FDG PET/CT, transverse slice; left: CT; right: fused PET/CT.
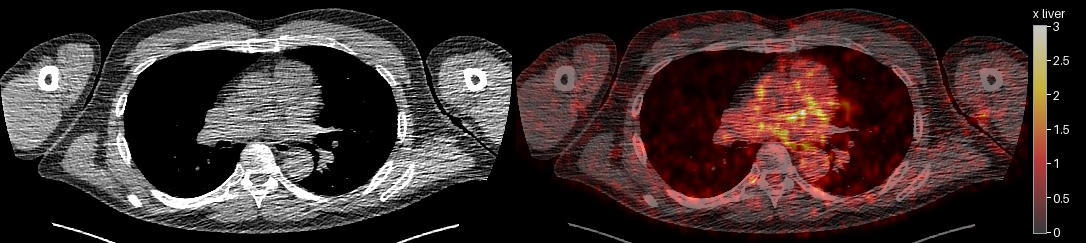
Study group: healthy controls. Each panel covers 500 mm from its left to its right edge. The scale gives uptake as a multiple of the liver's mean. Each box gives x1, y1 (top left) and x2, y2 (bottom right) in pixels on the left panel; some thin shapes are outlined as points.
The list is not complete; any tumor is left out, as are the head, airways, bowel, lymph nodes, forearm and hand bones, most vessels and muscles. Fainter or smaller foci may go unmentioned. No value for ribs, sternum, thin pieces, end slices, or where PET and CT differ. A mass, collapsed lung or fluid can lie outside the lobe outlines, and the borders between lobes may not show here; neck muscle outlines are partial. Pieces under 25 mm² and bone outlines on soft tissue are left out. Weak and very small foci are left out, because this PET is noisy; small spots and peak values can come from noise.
Chest.
The lower lobe of the left lung is at x1=301 y1=153 x2=377 y2=194, about 0.4 x liver. The lower lobe of the right lung is at x1=132 y1=138 x2=241 y2=197, about 0.4 x liver. Middle lobe of the right lung, x1=133 y1=93 x2=203 y2=140, about 0.3 x liver. The upper lobe of the left lung is at x1=284 y1=47 x2=397 y2=169, about 0.3 x liver. Upper lobe of the right lung outline 213,50 258,57 217,90 205,115 171,92 156,92 144,97 135,110 132,123 145,140 130,148 124,113 127,99 141,73 179,53: about 0.2 x liver. Aorta, x1=238 y1=75 x2=271 y2=106 and x1=284 y1=149 x2=314 y2=180, about 0.9 x liver. The pulmonary trunk is at x1=275 y1=64 x2=310 y2=103, about 1.1 x liver. The pulmonary artery is at x1=208 y1=116 x2=263 y2=138 and x1=326 y1=153 x2=333 y2=161, about 1.1 x liver. Left paraspinal muscles x1=263 y1=193 x2=302 y2=217: about 0.3 x liver. The right paraspinal muscles are at x1=218 y1=193 x2=254 y2=217, about 0.5 x liver. The left humerus is at x1=463 y1=68 x2=486 y2=91, about 0.2 x liver. Right humerus, x1=38 y1=66 x2=58 y2=90, about 0.1 x liver. Left scapula: outline 411,164 414,165 414,170 409,181 382,200 381,195 401,177. The right scapula is at x1=129 y1=195 x2=141 y2=205. Sternum at x1=244 y1=38 x2=280 y2=52. Vertebrae (parts of two levels) at x1=252 y1=145 x2=274 y2=170 and x1=241 y1=170 x2=251 y2=186 and x1=264 y1=178 x2=276 y2=186 and x1=251 y1=185 x2=274 y2=206 and x1=226 y1=190 x2=236 y2=198. The right ribs are at x1=135 y1=57 x2=154 y2=73 and x1=115 y1=93 x2=126 y2=115 and x1=117 y1=134 x2=130 y2=163 and outline 238,164 241,175 220,200 199,206 175,207 163,203 152,193 156,190 177,199 199,197 220,186. The left ribs are at x1=377 y1=65 x2=394 y2=84 and x1=398 y1=113 x2=405 y2=141 and x1=365 y1=162 x2=391 y2=193 and outline 277,169 293,185 314,196 319,196 319,198 315,200 314,198 298,197 277,179 275,174.